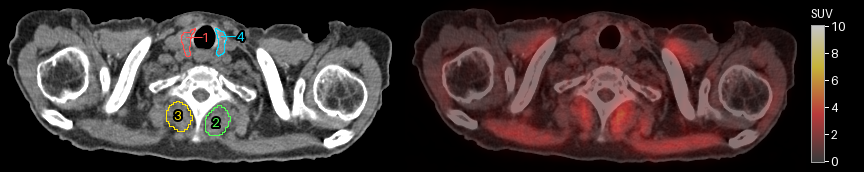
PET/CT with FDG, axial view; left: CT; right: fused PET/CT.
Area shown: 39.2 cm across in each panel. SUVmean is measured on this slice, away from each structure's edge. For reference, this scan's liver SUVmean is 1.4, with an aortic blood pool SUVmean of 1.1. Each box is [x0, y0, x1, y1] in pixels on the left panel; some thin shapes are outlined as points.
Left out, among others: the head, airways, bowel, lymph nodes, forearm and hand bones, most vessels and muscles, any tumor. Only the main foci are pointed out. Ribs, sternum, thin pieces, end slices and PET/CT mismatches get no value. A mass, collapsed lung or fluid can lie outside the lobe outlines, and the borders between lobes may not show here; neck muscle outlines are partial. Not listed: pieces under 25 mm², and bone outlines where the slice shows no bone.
Lower neck and top of the chest.
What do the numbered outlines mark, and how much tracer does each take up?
1: right thyroid lobe
2: left deep back muscles, no mean, as the focus overlaps it
3: right deep back muscles, no mean, as the focus overlaps it
4: left thyroid lobe
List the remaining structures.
Left clavicle: outline 258,48 269,55 275,67 290,121 282,118 274,106 257,57; SUVmean about 0.8
Right clavicle: outline 147,37 151,38 150,44 136,67 123,102 114,111 104,112 102,106 119,81 129,55; SUVmean about 0.9
Left humerus: [314, 64, 366, 120]; SUVmean about 0.6
Right humerus: [37, 46, 89, 103]; SUVmean about 0.6
Left scapula: [290, 80, 326, 121] and [324, 129, 351, 148]; SUVmean about 0.7
Right scapula: [43, 110, 71, 129] and [100, 68, 110, 105]; SUVmean about 0.6
Vertebrae (parts of two levels): [188, 65, 216, 77] and outline 188,76 196,81 216,78 225,92 232,93 235,103 224,98 216,101 202,115 197,126 193,108 188,102 179,95 166,95 169,87 181,84; SUVmean about 1.2
Right rib: [149, 76, 181, 92]
Left rib: [222, 77, 255, 100]
Focal uptake in the left deep back muscles, at [206, 100, 227, 135]: peak SUV 4.4 in this picture. Focal uptake in the right deep back muscles, at [170, 99, 184, 126]: peak SUV 3.8 in this picture. A focus of increased uptake lies in the lower neck, left of the midline, next to the left clavicle, at [262, 40, 280, 57]; peak SUV 3.6 in this picture. An area of increased uptake lies in the lower neck, left of the midline, covering [233, 137, 303, 150]; peak SUV 3.4 in this picture. A focus of increased uptake lies in the lower neck, right of the midline, at [92, 128, 129, 139]; peak SUV 3.1 in this picture. Focal uptake in the lower neck, left of the midline, at [233, 120, 241, 135]: peak SUV 2.9 in this picture.